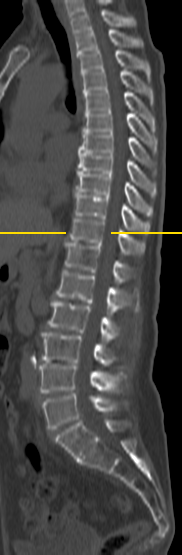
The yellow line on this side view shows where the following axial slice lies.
The line runs through the body of T11.
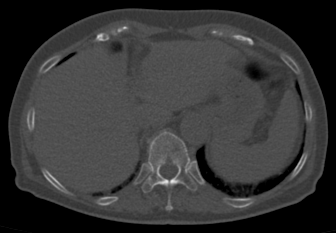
CT, axial slice, bone window.
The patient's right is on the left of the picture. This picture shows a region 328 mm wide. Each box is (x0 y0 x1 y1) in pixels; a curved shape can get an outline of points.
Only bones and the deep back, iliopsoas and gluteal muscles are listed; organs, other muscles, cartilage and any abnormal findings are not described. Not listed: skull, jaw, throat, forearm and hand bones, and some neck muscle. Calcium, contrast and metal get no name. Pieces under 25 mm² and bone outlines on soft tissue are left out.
Structures:
Part of T10: (165 200 172 210)
T11 vertebra: (141 130 197 193)
Left 7th rib: (281 54 298 73)
Left 8th rib: (304 101 311 119)
Left 9th rib: (292 152 306 177)
Left 10th rib: (225 198 254 206)
Left 11th rib: (189 161 204 184)
Right 7th rib: (39 55 60 71)
Right 8th rib: (27 107 34 129)
Right 9th rib: (41 167 69 193)
Right 10th rib: (95 197 117 205)
Right 11th rib: (135 165 146 183)
Left deep back muscles: (173 189 221 211)
Right deep back muscles: (119 189 163 210)